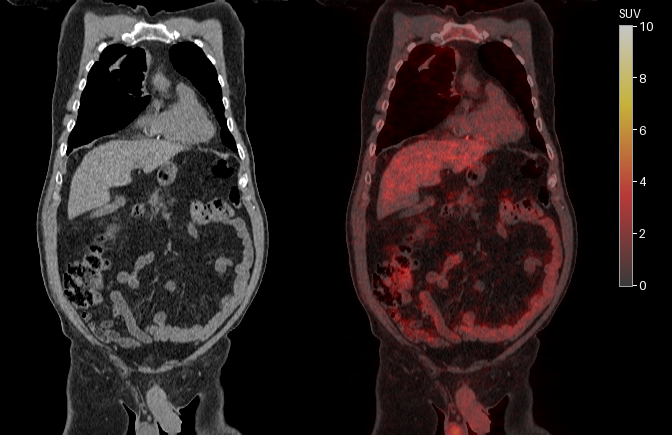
[18F]FDG PET/CT, coronal reformat; CT on the left, PET fused with CT on the right.
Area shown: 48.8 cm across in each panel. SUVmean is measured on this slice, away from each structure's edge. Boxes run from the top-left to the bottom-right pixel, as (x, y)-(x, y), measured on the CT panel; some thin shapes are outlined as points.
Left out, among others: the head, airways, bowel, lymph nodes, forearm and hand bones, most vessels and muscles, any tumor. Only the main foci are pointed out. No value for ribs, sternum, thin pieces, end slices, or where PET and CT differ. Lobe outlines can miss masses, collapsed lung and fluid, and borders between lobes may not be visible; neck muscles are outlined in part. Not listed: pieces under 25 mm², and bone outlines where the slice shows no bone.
The plane lies in the front part of the trunk.
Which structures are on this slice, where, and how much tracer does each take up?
Gallbladder: (96, 206)-(106, 213). Right kidney at (103, 223)-(118, 239). Liver, (68, 141)-(186, 218), SUVmean 2.4. The left upper lobe is at outline (178, 43) (193, 43) (201, 49) (203, 55) (214, 67) (217, 81) (219, 82) (220, 96) (222, 97) (223, 117) (236, 149) (232, 149) (221, 140) (220, 133) (223, 127) (218, 123) (216, 112) (210, 106) (206, 96) (195, 87) (187, 76) (181, 74) (173, 65) (170, 51) (171, 47), SUVmean 0.5. The pancreas is at (147, 195)-(172, 216), SUVmean 1.6. Stomach, (157, 161)-(177, 185), SUVmean 1.2. Myocardium, (190, 112)-(215, 141), SUVmean 1.6. Right atrium (134, 99)-(158, 136): SUVmean 1.2. Right ventricle, (159, 88)-(203, 143), SUVmean 1.6. The aorta is at (152, 71)-(168, 91). The portal and splenic vein is at (135, 163)-(142, 168). Pulmonary artery at (176, 82)-(187, 89). Sternum at (131, 22)-(170, 42). The right ribs are at (122, 34)-(125, 38) and (98, 43)-(105, 50) and (86, 60)-(92, 70) and (79, 79)-(84, 89) and (72, 101)-(78, 110) and (68, 120)-(73, 130) and (61, 142)-(65, 153) and (56, 171)-(61, 183). Left ribs at (176, 32)-(178, 36) and (195, 39)-(202, 46) and (207, 56)-(214, 63) and (218, 75)-(223, 85) and (223, 97)-(227, 108) and (227, 118)-(231, 130) and (237, 144)-(243, 158) and (240, 172)-(247, 186).